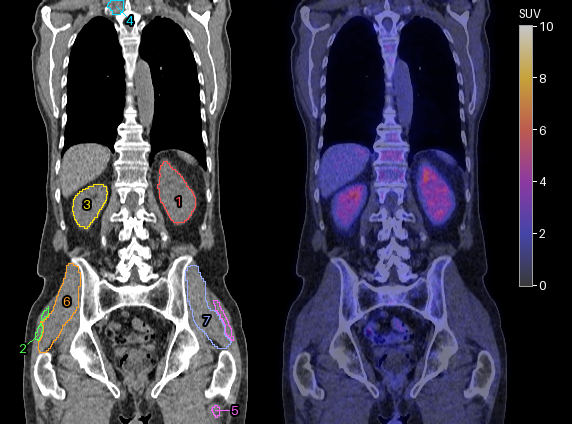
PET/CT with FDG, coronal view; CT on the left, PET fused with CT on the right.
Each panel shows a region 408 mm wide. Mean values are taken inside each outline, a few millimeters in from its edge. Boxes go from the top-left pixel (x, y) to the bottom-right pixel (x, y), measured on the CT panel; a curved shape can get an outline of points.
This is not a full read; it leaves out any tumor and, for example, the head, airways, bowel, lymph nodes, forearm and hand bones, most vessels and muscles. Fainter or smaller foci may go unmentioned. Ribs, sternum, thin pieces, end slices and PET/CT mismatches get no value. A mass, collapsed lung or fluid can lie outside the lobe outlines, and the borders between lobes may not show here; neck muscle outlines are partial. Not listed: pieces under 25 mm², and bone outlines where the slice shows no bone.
The plane lies in the back part of the trunk.
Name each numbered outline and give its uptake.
1: left kidney, SUVmean 3.5, above the liver
2: right gluteus maximus
3: right kidney, SUVmean 3.4, above the liver
4: right deep back muscles, SUVmean 1.3
5: left gluteus maximus
6: right gluteus medius, SUVmean 0.9
7: left gluteus medius, SUVmean 0.8
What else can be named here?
Liver: (60, 143) to (109, 196); SUVmean 2.0
Left lower lobe: (140, 30) to (205, 168); SUVmean 0.3, well below the liver
Right lower lobe: (62, 49) to (123, 155); SUVmean 0.3, well below the liver
Left upper lobe: (145, 17) to (189, 48); SUVmean 0.3, well below the liver
Right upper lobe: (69, 17) to (119, 68); SUVmean 0.3, well below the liver
Spleen: (184, 156) to (191, 160)
Aorta: (134, 60) to (154, 125); SUVmean 1.6, below the liver
Left deep back muscles: (131, 0) to (149, 12) and (148, 240) to (155, 245); SUVmean 1.1
Left gluteus minimus: outline (192, 326) (196, 326) (200, 330) (203, 337) (205, 338) (207, 346) (197, 337) (192, 329)
Left psoas: (149, 186) to (158, 211)
Right psoas: (107, 186) to (115, 213) and (103, 225) to (105, 232)
Left ilium, acetabulum and ischium: outline (181, 255) (189, 255) (191, 257) (191, 260) (184, 266) (183, 290) (184, 303) (186, 304) (186, 324) (197, 341) (197, 348) (189, 358) (186, 369) (173, 376) (162, 386) (158, 395) (152, 397) (153, 386) (162, 378) (166, 358) (176, 329) (175, 323) (170, 318) (167, 318) (171, 299) (171, 289) (167, 278) (174, 259); SUVmean 1.2
Right ilium, acetabulum and ischium: outline (72, 257) (83, 257) (97, 274) (95, 299) (97, 300) (97, 310) (100, 318) (89, 327) (97, 345) (103, 369) (109, 382) (116, 386) (119, 392) (118, 397) (114, 397) (103, 382) (88, 374) (71, 354) (72, 341) (81, 327) (82, 288) (81, 270) (73, 262); SUVmean 1.0
Sacrum: (96, 278) to (169, 316); SUVmean 1.3
Left femur: (205, 351) to (235, 399); SUVmean 0.4
Right femur: (34, 353) to (64, 399); SUVmean 0.4
Left scapula: outline (189, 6) (196, 13) (203, 13) (204, 11) (209, 13) (206, 24) (209, 38) (208, 52) (213, 62) (216, 83) (216, 100) (212, 113) (210, 113) (209, 107) (215, 84) (214, 71) (207, 50) (207, 34) (204, 26) (193, 18); SUVmean 1.1
Right scapula: outline (42, 8) (49, 9) (49, 20) (55, 28) (68, 24) (65, 29) (61, 29) (55, 34) (51, 47) (53, 67) (51, 69) (50, 83) (57, 115) (54, 115) (53, 112) (49, 89) (49, 51) (53, 36) (42, 18); SUVmean 0.9
Vertebrae (parts of 17 levels): (126, 0) to (130, 10) and (105, 8) to (109, 14) and (146, 8) to (150, 12) and (116, 11) to (139, 20) and (118, 19) to (139, 40) and (121, 41) to (139, 55) and (124, 56) to (136, 70) and (126, 71) to (133, 80) and (127, 84) to (131, 85) and (126, 99) to (135, 112) and (119, 114) to (141, 127) and (114, 129) to (148, 145) and (114, 148) to (148, 164) and (115, 167) to (146, 187) and (118, 188) to (128, 202) and (136, 188) to (144, 203) and outline (121, 208) (125, 208) (126, 220) (135, 218) (139, 221) (140, 208) (144, 208) (147, 214) (154, 214) (156, 220) (143, 219) (141, 223) (142, 237) (137, 235) (134, 229) (131, 228) (130, 235) (126, 239) (124, 237) (124, 221) (110, 220) (110, 216) (118, 214) and (136, 210) to (137, 217) and (143, 229) to (147, 237) and (118, 231) to (123, 239) and (161, 233) to (166, 239) and (102, 236) to (105, 243) and (123, 238) to (145, 258) and (146, 248) to (150, 258) and outline (119, 250) (122, 250) (122, 262) (124, 265) (131, 260) (132, 255) (135, 255) (147, 266) (144, 273) (136, 264) (132, 264) (124, 273) (120, 264) (122, 259) (118, 254) and (105, 263) to (130, 280) and (138, 266) to (156, 280); SUVmean 2.3
Right ribs: (115, 24) to (118, 31) and (68, 34) to (75, 46) and (63, 56) to (67, 68) and (62, 75) to (65, 87) and (62, 94) to (65, 108) and (62, 114) to (65, 127) and (59, 135) to (62, 147) and (55, 159) to (59, 173) and (55, 188) to (59, 202) and (61, 220) to (64, 228)
Left ribs: (138, 23) to (143, 29) and (184, 30) to (192, 42) and (193, 51) to (198, 63) and (198, 73) to (203, 83) and (199, 90) to (203, 102) and (201, 109) to (205, 121) and (203, 131) to (206, 143) and (206, 156) to (210, 170) and (206, 189) to (210, 200) and (202, 223) to (205, 228)
On PET there is increased uptake at (163, 169) to (176, 183), (176, 188) to (187, 192) and (176, 210) to (184, 217), in or next to the left kidney (brightest of these: peak SUV 5.8 in this picture). On PET there is increased uptake at (85, 189) to (100, 203), in or next to the right kidney (peak SUV 5.0 in this picture).